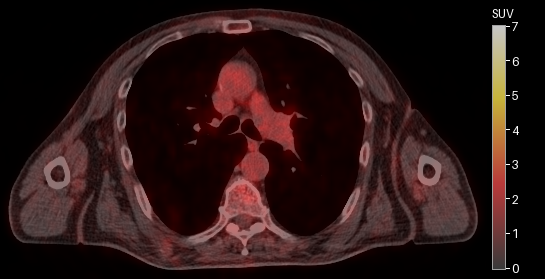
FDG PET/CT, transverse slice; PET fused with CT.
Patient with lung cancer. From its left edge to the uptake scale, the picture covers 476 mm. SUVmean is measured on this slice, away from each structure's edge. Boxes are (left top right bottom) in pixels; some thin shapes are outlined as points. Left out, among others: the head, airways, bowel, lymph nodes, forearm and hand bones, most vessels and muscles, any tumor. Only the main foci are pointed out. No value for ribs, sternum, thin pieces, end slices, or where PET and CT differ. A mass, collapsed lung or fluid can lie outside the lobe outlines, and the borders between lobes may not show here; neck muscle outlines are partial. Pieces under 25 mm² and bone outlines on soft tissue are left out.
Thoracic level.
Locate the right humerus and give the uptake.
At (44 157 69 188); SUVmean about 0.6.
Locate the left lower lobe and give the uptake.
At (261 141 357 233); SUVmean about 0.4.
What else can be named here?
Left deep back muscles: (250 235 286 253); SUVmean about 0.7
Sternum: (222 20 251 32)
Left ribs: (304 35 332 52) and (349 69 361 86) and (362 101 371 122) and (359 143 368 166) and (339 189 358 223) and (263 210 292 239)
Vertebrae (parts of three levels): (222 178 263 217) and (227 223 237 228) and (250 223 263 228) and (227 226 263 243) and (242 247 246 254); SUVmean about 1.7
Right deep back muscles: (205 237 238 253); SUVmean about 0.8
Right ribs: (145 33 179 57) and (119 78 130 97) and (118 112 126 131) and (122 146 132 169) and (135 186 150 219) and outline 221,214 227,221 219,231 202,241 188,241 188,238 213,227 218,222
Right upper lobe: (125 33 241 202); SUVmean about 0.3
Left upper lobe: (241 30 363 160); SUVmean about 0.4
Pulmonary artery: (250 97 294 148); SUVmean about 1.9
Left humerus: (418 155 440 185); SUVmean about 0.6
Aorta: (219 61 255 97) and (241 150 269 179); SUVmean about 1.8
Right lower lobe: (150 134 246 233); SUVmean about 0.4